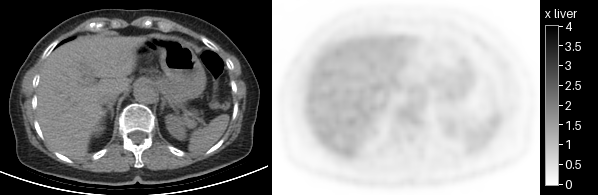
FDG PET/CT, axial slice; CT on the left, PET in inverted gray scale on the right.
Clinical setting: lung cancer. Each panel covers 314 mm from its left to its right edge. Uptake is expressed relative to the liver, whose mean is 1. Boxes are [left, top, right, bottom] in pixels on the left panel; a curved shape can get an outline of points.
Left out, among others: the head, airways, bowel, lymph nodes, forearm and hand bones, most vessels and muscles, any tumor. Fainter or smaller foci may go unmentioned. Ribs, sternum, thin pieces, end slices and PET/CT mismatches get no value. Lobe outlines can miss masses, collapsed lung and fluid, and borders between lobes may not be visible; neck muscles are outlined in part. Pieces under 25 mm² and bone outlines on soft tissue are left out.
Abdominal level.
Left adrenal gland at [161, 102, 164, 109]. Right adrenal gland: [104, 102, 113, 119]. Left kidney [165, 115, 184, 140]: mean uptake 0.7 times the liver's. Liver [37, 36, 145, 159]: mean uptake on this slice 1.0 times the whole liver's mean. The pancreas is at [187, 120, 194, 126]. Spleen, [188, 114, 228, 152], mean uptake 0.7 times the liver's. Stomach, [147, 38, 205, 105], mean uptake 0.6 times the liver's. Aorta [133, 79, 157, 102]: mean uptake 0.8 times the liver's. Inferior vena cava at [101, 91, 118, 102]. The left deep back muscles are at [144, 146, 183, 169], mean uptake 0.3 times the liver's. The right deep back muscles are at [90, 148, 133, 170], mean uptake 0.3 times the liver's. Vertebrae (parts of two levels) at [120, 104, 153, 145] and [145, 135, 150, 143] and outline 145,143 148,143 149,146 141,152 140,161 142,165 137,167 135,166 136,157 134,153 125,148 125,146 128,144 140,146. Right ribs at [43, 43, 55, 58] and [33, 76, 38, 87] and [32, 97, 35, 108] and [35, 122, 42, 138] and [94, 150, 106, 158] and [56, 154, 70, 162]. The left ribs are at [204, 39, 217, 50] and [227, 60, 232, 69] and [231, 82, 236, 92] and [233, 104, 237, 118] and [207, 141, 222, 153] and [169, 147, 182, 155].